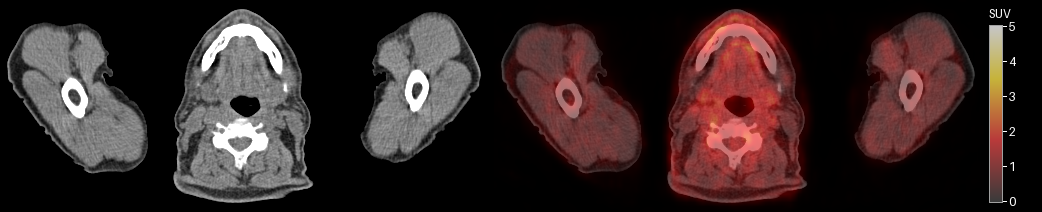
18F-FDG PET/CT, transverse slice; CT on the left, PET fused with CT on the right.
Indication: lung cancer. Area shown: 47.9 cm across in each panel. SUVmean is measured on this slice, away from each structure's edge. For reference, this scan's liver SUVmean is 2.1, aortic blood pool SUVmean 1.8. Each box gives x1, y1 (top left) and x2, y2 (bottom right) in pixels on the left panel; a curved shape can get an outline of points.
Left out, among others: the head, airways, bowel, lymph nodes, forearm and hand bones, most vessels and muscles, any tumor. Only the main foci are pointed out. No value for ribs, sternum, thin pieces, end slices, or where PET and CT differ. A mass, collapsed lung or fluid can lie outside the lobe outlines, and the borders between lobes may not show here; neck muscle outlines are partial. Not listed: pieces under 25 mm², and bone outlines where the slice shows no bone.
Level of the middle cervical spine.
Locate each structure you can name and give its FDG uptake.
Outlined structures:
Left humerus: x1=406 y1=70 x2=427 y2=111; SUVmean 0.8
Right humerus: x1=62 y1=77 x2=87 y2=118; SUVmean 0.9
Cervical vertebra: x1=213 y1=123 x2=266 y2=168; SUVmean 1.6